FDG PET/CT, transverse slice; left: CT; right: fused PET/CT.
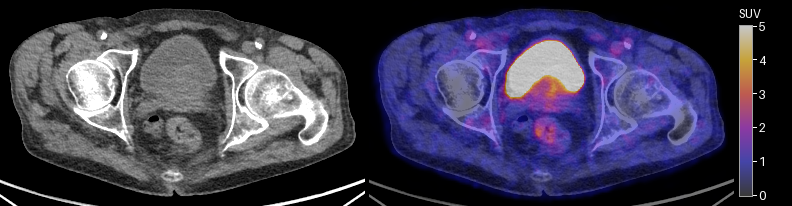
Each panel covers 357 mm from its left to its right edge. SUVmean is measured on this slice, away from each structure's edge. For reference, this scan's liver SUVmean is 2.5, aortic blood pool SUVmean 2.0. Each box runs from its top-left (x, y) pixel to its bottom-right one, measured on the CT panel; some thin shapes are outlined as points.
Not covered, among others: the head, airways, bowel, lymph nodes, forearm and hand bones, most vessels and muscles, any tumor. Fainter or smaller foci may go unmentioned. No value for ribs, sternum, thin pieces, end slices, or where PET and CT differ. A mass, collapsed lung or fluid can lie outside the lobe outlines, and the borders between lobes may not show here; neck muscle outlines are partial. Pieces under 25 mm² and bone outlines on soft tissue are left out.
Pelvic level.
[{"structure": "urinary bladder", "location": "(141, 35) to (216, 94)", "uptake": "peak above SUV 5, the top of the scale"}, {"structure": "left femoral artery", "location": "(255, 38) to (264, 48)"}, {"structure": "right external iliac or femoral artery", "location": "(97, 31) to (106, 39)"}, {"structure": "left external iliac or femoral vein", "location": "(241, 41) to (254, 53)"}, {"structure": "right external iliac or femoral vein", "location": "(107, 34) to (121, 45)"}, {"structure": "left gluteus maximus", "location": "(200, 144) to (310, 178)", "uptake": "SUVmean 0.8"}, {"structure": "right gluteus maximus", "location": "outline (32, 116) (57, 123) (90, 142) (134, 159) (146, 170) (146, 177) (139, 179) (100, 161) (47, 147) (32, 126)", "uptake": "SUVmean 0.8"}, {"structure": "right gluteus medius", "location": "(13, 51) to (41, 110)", "uptake": "SUVmean 0.8"}, {"structure": "right gluteus minimus", "location": "(38, 59) to (61, 106)"}, {"structure": "left iliopsoas", "location": "(266, 46) to (296, 68)", "uptake": "SUVmean 0.8"}, {"structure": "right iliopsoas", "location": "(66, 29) to (99, 52)", "uptake": "SUVmean 0.9"}, {"structure": "left acetabulum, superior pubic ramus and ischium", "location": "(220, 53) to (268, 149)", "uptake": "SUVmean 1.0"}, {"structure": "right hip bone around the acetabulum", "location": "(75, 50) to (136, 140)", "uptake": "SUVmean 1.0"}, {"structure": "coccyx or lowest sacrum", "location": "(161, 171) to (182, 181)"}, {"structure": "left femur", "location": "(245, 69) to (327, 144)", "uptake": "SUVmean 0.6"}, {"structure": "right femur", "location": "(66, 59) to (114, 109)", "uptake": "SUVmean 0.4"}]